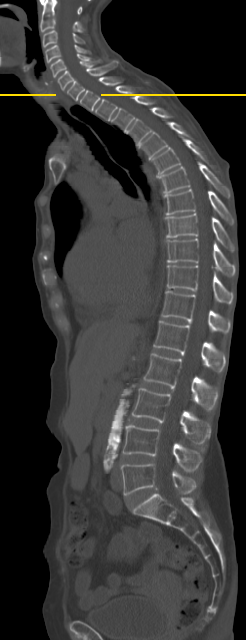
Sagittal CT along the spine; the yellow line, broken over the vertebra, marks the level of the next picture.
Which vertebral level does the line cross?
The slice is at T1.
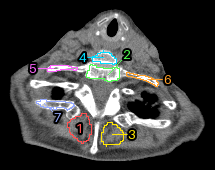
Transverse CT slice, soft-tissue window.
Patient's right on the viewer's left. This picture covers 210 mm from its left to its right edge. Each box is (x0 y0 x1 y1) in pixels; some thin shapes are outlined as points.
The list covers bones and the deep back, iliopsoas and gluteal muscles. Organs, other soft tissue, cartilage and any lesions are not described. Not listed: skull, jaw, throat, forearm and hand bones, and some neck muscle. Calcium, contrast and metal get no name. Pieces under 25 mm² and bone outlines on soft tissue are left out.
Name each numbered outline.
1: right paraspinal muscles
2: T1
3: left paraspinal muscles
4: C7
5: right rib 1
6: left rib 1
7: right rib 3
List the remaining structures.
Part of T2: (75 85 96 115) and (104 88 119 114)
Part of T3: (112 110 129 126) and (66 105 79 118) and (90 124 99 154)
Left rib 2: (164 101 174 109) and (123 88 131 93)
Left rib 3: (125 114 169 127)
Right rib 2: (57 82 79 89) and (30 81 49 87)